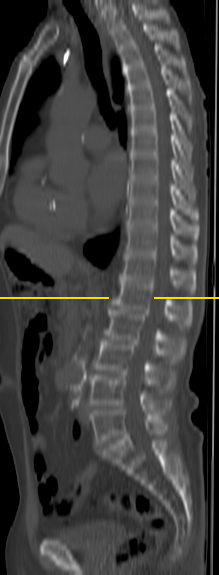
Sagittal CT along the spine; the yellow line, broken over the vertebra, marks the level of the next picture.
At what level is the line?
Level: L1.
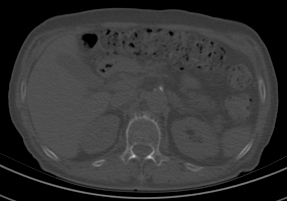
Transverse CT slice, bone window.
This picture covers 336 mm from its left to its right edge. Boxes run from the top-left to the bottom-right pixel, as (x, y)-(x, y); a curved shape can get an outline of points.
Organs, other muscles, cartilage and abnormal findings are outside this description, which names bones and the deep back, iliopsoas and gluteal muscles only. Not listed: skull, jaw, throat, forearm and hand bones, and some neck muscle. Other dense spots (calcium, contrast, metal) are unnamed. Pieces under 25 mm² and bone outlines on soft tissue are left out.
| Structure | Location |
|---|---|
| L1 vertebra | (120, 115)-(168, 165) |
| left 10th rib | (259, 79)-(265, 101) |
| left 11th rib | (237, 141)-(252, 158) |
| left 12th rib | (185, 163)-(202, 170) |
| right 10th rib | (21, 82)-(24, 99) |
| right 11th rib | (43, 147)-(57, 159) |
| right 12th rib | (92, 160)-(104, 166) |
| left deep back muscles | (146, 162)-(195, 182) |
| right deep back muscles | (82, 161)-(137, 179) |